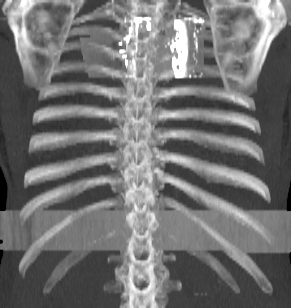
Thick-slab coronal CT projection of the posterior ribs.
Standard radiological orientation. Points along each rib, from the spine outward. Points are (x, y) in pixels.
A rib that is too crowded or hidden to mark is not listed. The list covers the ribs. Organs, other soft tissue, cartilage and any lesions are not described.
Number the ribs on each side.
Right 1st rib: (119, 8)
Left 1st rib: (177, 10) (197, 13)
Right 2nd rib: (117, 18) (75, 22)
Left 2nd rib: (174, 21) (195, 22)
Right 3rd rib: (114, 35) (94, 29) (73, 32)
Left 3rd rib: (172, 38) (193, 36)
Right 4th rib: (112, 54) (92, 46) (72, 46)
Left 4th rib: (170, 55) (192, 51) (212, 54)
Right 5th rib: (111, 72) (91, 67) (70, 66)
Left 5th rib: (169, 74) (191, 68) (211, 70)
Right 6th rib: (110, 92) (90, 88) (69, 88)
Left 6th rib: (168, 93) (189, 89) (210, 92)
Right 7th rib: (109, 115) (88, 111) (68, 112)
Left 7th rib: (168, 113) (188, 113) (209, 115)
Right 8th rib: (109, 136) (88, 136) (67, 139)
Left 8th rib: (167, 134) (188, 135) (209, 140)
Right 9th rib: (109, 158) (88, 162) (67, 167)
Left 9th rib: (167, 156) (188, 162) (209, 172)
Right 10th rib: (110, 179) (89, 183) (68, 190)
Left 10th rib: (168, 178) (190, 189) (211, 201)
Right 11th rib: (111, 202) (91, 208) (71, 218)
Left 11th rib: (170, 202) (192, 215) (213, 233)
Right 12th rib: (113, 232) (92, 244) (72, 257)
Left 12th rib: (171, 235) (192, 247) (213, 262)